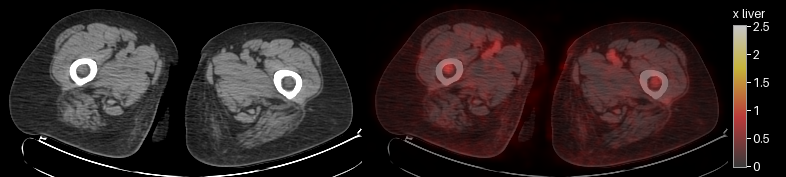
FDG PET/CT, transverse slice; left: CT; right: fused PET/CT.
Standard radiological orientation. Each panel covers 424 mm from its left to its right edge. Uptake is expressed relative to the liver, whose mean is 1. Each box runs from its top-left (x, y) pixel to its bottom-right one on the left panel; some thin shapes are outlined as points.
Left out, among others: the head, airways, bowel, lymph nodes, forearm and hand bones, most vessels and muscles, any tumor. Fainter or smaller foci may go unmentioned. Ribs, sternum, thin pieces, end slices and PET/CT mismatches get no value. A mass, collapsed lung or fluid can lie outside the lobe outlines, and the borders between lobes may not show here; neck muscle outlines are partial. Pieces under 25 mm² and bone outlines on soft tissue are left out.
Level of the upper thighs, below the pelvic bones.
The left gluteus maximus is at (241, 106) to (296, 145), mean uptake 0.2 times the liver's. Right gluteus maximus, (62, 98) to (99, 128), mean uptake 0.2 times the liver's. Left femur, (274, 70) to (301, 98), mean uptake 0.4 times the liver's. The right femur is at (69, 58) to (96, 85), mean uptake 0.5 times the liver's.